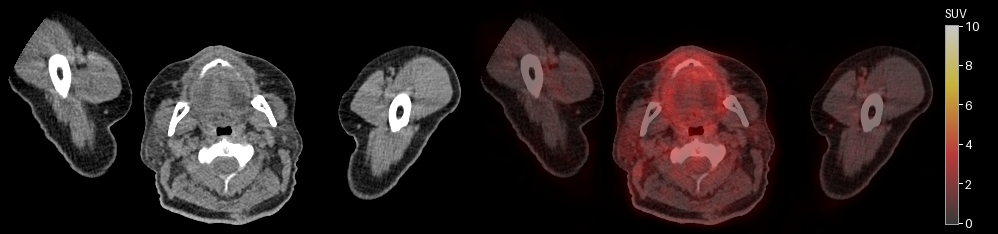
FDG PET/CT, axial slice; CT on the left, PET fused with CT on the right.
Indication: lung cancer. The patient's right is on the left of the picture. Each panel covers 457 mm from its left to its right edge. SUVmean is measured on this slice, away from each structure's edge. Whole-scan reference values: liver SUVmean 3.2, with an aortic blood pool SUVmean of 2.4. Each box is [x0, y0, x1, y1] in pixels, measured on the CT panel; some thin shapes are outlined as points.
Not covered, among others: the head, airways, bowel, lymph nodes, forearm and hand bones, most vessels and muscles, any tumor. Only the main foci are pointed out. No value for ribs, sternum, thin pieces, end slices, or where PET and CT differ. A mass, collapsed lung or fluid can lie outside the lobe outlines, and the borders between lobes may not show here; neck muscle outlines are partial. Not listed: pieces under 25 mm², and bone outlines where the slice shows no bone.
Level of the upper cervical spine.
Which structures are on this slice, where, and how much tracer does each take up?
On this slice:
Left humerus: [389, 94, 410, 132]; SUVmean 0.6
Right humerus: [49, 54, 70, 98]; SUVmean 0.7
Cervical vertebrae (parts of two levels): [208, 139, 250, 164] and [199, 148, 204, 161]